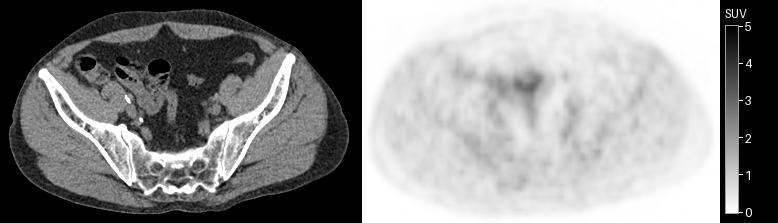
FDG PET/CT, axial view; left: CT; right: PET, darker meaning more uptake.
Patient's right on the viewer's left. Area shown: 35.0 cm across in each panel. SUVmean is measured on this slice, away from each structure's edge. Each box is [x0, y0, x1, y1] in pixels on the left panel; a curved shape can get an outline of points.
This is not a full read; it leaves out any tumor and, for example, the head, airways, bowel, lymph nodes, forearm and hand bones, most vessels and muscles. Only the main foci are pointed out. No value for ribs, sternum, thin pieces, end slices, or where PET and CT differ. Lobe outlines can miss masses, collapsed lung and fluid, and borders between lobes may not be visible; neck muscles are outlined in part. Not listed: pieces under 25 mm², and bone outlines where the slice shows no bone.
Pelvis.
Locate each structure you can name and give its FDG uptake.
[{"structure": "left iliac artery", "location": "[214, 93, 218, 100]"}, {"structure": "right iliac artery", "location": "[125, 94, 132, 101]"}, {"structure": "left iliac vein", "location": "[210, 102, 221, 115]"}, {"structure": "right iliac vein", "location": "[125, 104, 136, 117]"}, {"structure": "left deep back muscles", "location": "[194, 191, 205, 200]"}, {"structure": "right deep back muscles", "location": "[153, 193, 169, 200]"}, {"structure": "left gluteus maximus", "location": "outline 305,147 313,148 313,158 304,169 278,180 257,184 232,197 223,197 234,179 254,165", "uptake": "SUVmean 0.5"}, {"structure": "right gluteus maximus", "location": "[37, 158, 139, 204]", "uptake": "SUVmean 0.6"}, {"structure": "left gluteus medius", "location": "outline 308,79 313,79 318,85 324,102 324,120 319,132 306,140 248,160 250,151 299,109 307,93", "uptake": "SUVmean 0.7"}, {"structure": "right gluteus medius", "location": "outline 28,96 35,99 42,118 54,130 77,144 92,148 104,159 104,167 93,169 65,158 49,157 34,149 23,132 22,104", "uptake": "SUVmean 0.7"}, {"structure": "left gluteus minimus", "location": "outline 294,65 299,65 307,74 298,104 284,120 263,129 287,100 290,71", "uptake": "SUVmean 0.8"}, {"structure": "right gluteus minimus", "location": "outline 37,84 44,87 53,109 79,131 87,143 62,132 46,120 37,103", "uptake": "SUVmean 0.7"}, {"structure": "left iliopsoas", "location": "[219, 53, 282, 115]", "uptake": "SUVmean 0.7"}, {"structure": "right iliopsoas", "location": "[59, 74, 122, 121]", "uptake": "SUVmean 0.7"}, {"structure": "left ilium", "location": "outline 290,53 295,60 290,65 281,107 256,131 241,160 225,180 220,175 220,159 226,124 249,113 267,97 274,78", "uptake": "SUVmean 1.1"}, {"structure": "right ilium", "location": "outline 42,68 64,88 83,113 96,121 121,128 121,138 129,148 132,164 127,183 108,163 99,147 60,115 39,75", "uptake": "SUVmean 1.1"}, {"structure": "sacrum", "location": "[123, 125, 225, 194]", "uptake": "SUVmean 1.0"}]